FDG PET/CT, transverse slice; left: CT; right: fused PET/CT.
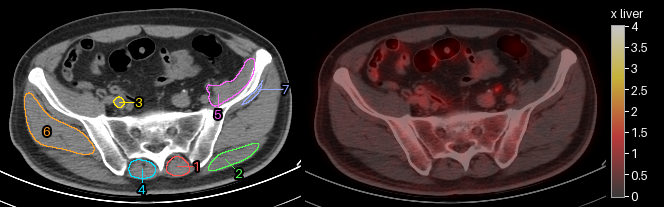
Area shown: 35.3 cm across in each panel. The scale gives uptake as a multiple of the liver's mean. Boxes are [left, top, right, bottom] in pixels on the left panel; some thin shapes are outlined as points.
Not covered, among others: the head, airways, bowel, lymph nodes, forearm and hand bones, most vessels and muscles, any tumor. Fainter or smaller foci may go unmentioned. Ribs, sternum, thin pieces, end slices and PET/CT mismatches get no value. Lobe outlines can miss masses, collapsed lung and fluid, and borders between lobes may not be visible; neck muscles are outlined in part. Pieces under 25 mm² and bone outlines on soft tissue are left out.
Pelvic level.
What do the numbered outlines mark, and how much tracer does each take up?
1: left deep back muscles, mean uptake 0.3 times the liver's
2: left gluteus maximus, mean uptake 0.2 times the liver's
3: right iliac vein
4: right deep back muscles, mean uptake 0.3 times the liver's
5: left iliopsoas, mean uptake 0.2 times the liver's
6: right gluteus medius, mean uptake 0.3 times the liver's
7: left gluteus minimus
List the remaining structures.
Left iliac artery: [201, 96, 205, 101]
Right iliac artery: [106, 96, 112, 103]
Left iliac vein: [172, 94, 189, 107]
Right gluteus maximus: [48, 151, 107, 180]; mean uptake 0.2 times the liver's
Left gluteus medius: [217, 73, 278, 146]; mean uptake 0.3 times the liver's
Right gluteus minimus: outline 33,87 57,111 69,119 59,118 50,114 41,104
Right iliopsoas: [50, 81, 106, 116]; mean uptake 0.3 times the liver's
Left ilium: outline 259,50 266,51 271,58 263,68 256,87 227,109 211,155 202,166 195,167 189,157 204,127 205,111 218,108 244,90 252,78; mean uptake 0.6 times the liver's
Right ilium: outline 35,68 42,71 46,83 66,107 86,117 103,117 103,126 125,160 122,174 114,173 104,163 84,125 78,119 53,107 39,88 29,80 29,74; mean uptake 0.6 times the liver's
Sacrum: [103, 111, 205, 169]; mean uptake 0.6 times the liver's